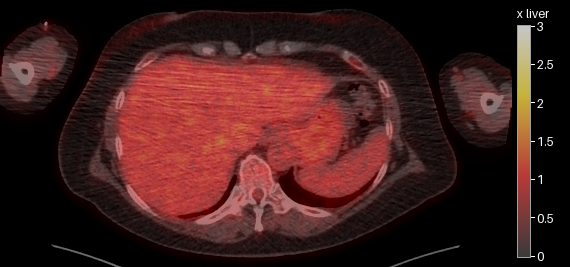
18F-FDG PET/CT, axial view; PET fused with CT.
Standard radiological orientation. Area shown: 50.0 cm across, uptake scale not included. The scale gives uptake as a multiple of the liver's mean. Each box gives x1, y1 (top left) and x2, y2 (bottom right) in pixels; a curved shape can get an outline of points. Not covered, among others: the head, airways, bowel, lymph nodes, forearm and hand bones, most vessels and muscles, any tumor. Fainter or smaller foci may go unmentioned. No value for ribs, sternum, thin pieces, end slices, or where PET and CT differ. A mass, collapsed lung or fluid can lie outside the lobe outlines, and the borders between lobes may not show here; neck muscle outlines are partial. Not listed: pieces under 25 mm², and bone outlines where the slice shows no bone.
Level of the lung bases and upper abdomen.
Liver, x1=120 y1=55 x2=329 y2=212, here 1.1 times the whole liver's mean. Left lower lobe: outline 292,169 295,180 304,189 332,198 350,195 367,182 370,184 341,206 310,206 293,200 282,189 281,178. Right lower lobe at x1=181 y1=178 x2=234 y2=217. Spleen x1=299 y1=127 x2=386 y2=195: mean uptake 0.8 times the liver's. Stomach, x1=290 y1=99 x2=354 y2=166, mean uptake 1.0 times the liver's. The aorta is at x1=267 y1=144 x2=294 y2=171, mean uptake 0.8 times the liver's. The inferior vena cava is at x1=235 y1=138 x2=248 y2=148. The left deep back muscles are at x1=263 y1=210 x2=314 y2=233, mean uptake 0.4 times the liver's. Right deep back muscles, x1=208 y1=211 x2=254 y2=236, mean uptake 0.3 times the liver's. Left humerus x1=480 y1=93 x2=502 y2=113: mean uptake 0.3 times the liver's. The right humerus is at x1=10 y1=62 x2=33 y2=84, mean uptake 0.3 times the liver's. Vertebrae (parts of two levels) x1=234 y1=154 x2=287 y2=213 and x1=254 y1=205 x2=262 y2=230: mean uptake 0.8 times the liver's. Right ribs at x1=135 y1=56 x2=153 y2=70 and x1=115 y1=91 x2=123 y2=109 and x1=117 y1=137 x2=122 y2=156 and x1=127 y1=185 x2=157 y2=216 and outline 236,186 240,190 240,195 229,213 211,223 198,223 197,221 220,208. The left ribs are at x1=346 y1=54 x2=365 y2=69 and x1=378 y1=80 x2=388 y2=96 and x1=386 y1=122 x2=391 y2=138 and x1=371 y1=165 x2=385 y2=189 and outline 276,184 291,201 325,211 327,215 309,215 294,207 288,208 275,194.